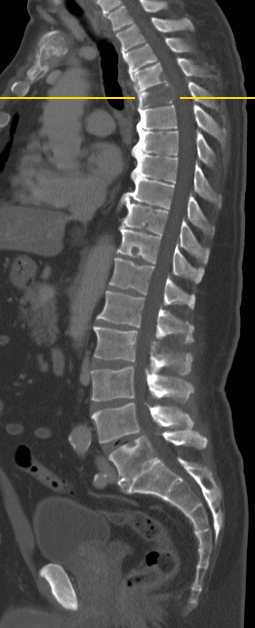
The yellow line on this side view shows where the following axial slice lies.
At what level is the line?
Level: T5.
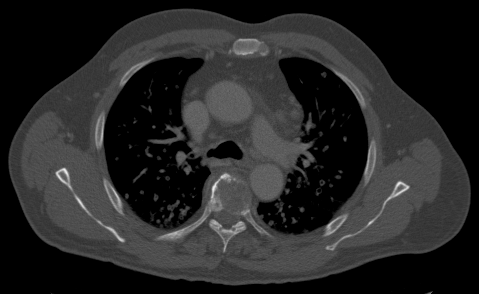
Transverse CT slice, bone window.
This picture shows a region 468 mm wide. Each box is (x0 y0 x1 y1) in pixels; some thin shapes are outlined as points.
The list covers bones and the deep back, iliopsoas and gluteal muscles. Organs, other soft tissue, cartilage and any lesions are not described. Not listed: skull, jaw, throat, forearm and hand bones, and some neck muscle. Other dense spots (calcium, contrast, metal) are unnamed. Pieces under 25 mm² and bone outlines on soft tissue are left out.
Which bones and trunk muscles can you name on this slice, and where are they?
[{"structure": "T5 vertebra", "location": "(209 173 248 215) and (209 223 246 249)"}, {"structure": "part of T6", "location": "(211 220 220 226) and (234 221 243 226)"}, {"structure": "left 3rd rib", "location": "(336 71 365 107)"}, {"structure": "left 4th rib", "location": "(363 141 375 184)"}, {"structure": "left 5th rib", "location": "(323 215 345 235)"}, {"structure": "left 6th rib", "location": "(245 211 273 240)"}, {"structure": "right 3rd rib", "location": "(119 61 148 86)"}, {"structure": "right 4th rib", "location": "(96 113 104 149)"}, {"structure": "right 5th rib", "location": "(105 181 124 215)"}, {"structure": "right 6th rib", "location": "outline 206,207 210,210 210,214 183,237 170,240 157,238 189,226 203,214"}, {"structure": "sternum", "location": "(233 38 261 55)"}, {"structure": "left scapula", "location": "outline 398,181 407,184 408,188 390,199 372,223 358,233 344,238 333,249 326,248 341,237 365,226 380,211"}, {"structure": "right scapula", "location": "outline 60,168 68,171 74,192 89,212 105,225 113,228 123,241 81,207 69,188 56,176 55,172"}, {"structure": "left deep back muscles", "location": "(231 235 265 258)"}, {"structure": "right deep back muscles", "location": "(186 232 221 255)"}]